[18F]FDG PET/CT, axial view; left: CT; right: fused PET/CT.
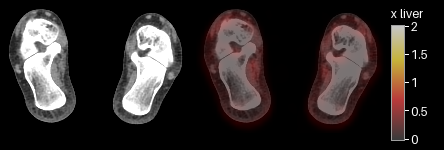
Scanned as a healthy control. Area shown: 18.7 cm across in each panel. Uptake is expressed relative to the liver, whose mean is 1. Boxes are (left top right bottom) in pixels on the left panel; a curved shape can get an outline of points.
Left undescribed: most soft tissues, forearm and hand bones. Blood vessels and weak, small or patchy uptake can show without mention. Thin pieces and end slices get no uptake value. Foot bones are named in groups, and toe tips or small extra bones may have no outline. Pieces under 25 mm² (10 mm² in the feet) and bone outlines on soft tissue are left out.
Ankle or foot level.
Structures:
Left tarsal bones: (123 25 172 114); about 0.1 x liver
Right tarsal bones: (20 18 65 109); about 0.1 x liver